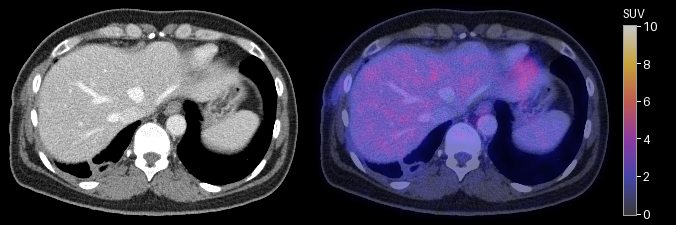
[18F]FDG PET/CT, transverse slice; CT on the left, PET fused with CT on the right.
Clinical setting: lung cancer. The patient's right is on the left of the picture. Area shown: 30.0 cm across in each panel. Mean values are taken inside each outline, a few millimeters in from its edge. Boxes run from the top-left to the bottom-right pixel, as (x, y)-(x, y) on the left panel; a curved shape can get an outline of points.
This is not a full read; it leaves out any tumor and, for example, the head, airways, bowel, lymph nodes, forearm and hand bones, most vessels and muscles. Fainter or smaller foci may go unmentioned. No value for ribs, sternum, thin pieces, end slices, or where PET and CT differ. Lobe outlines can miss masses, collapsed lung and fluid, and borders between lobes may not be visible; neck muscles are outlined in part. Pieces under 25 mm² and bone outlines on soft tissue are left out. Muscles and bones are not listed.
Level of the lung bases and upper abdomen.
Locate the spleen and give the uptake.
At (203, 110)-(258, 151); SUVmean about 2.2.
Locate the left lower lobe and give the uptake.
Outline (248, 58) (258, 58) (264, 64) (275, 86) (275, 120) (267, 149) (255, 168) (241, 179) (227, 183) (205, 182) (186, 168) (177, 151) (188, 126) (185, 104) (193, 103) (198, 110) (198, 140) (205, 149) (222, 155) (242, 152) (265, 119) (259, 87) (240, 72) (240, 64); SUVmean about 0.7.
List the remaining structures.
Inferior vena cava: (120, 106)-(148, 123); SUVmean about 2.1
Aorta: (166, 115)-(185, 136); SUVmean about 2.2
Stomach: (205, 81)-(244, 123); SUVmean about 2.0
Right lower lobe: outline (137, 121) (139, 123) (127, 146) (115, 162) (92, 171) (87, 177) (75, 176) (60, 168) (59, 164) (91, 163) (122, 130)
Liver: (39, 41)-(235, 162); SUVmean about 2.7
Right ventricle: (183, 44)-(216, 68); SUVmean about 2.1